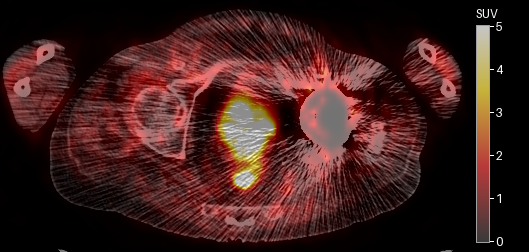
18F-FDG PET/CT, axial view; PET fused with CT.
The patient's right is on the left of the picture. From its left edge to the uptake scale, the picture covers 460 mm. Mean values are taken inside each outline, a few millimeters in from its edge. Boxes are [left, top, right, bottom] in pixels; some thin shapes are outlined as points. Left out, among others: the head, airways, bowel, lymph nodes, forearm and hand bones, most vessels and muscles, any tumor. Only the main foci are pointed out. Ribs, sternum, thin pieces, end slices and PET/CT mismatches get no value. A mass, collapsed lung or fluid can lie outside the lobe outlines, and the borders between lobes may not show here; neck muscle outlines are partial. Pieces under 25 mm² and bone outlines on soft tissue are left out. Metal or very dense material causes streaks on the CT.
Pelvic level.
Left femoral artery at [303, 73, 311, 81]. Right external iliac or femoral artery at [172, 60, 182, 69]. The right external iliac or femoral vein is at [181, 64, 188, 74]. Left gluteus maximus [288, 178, 380, 220]: SUVmean 0.8. Right gluteus maximus [91, 164, 199, 220]: SUVmean 0.6. Right gluteus medius, [72, 110, 116, 159], SUVmean 0.8. Right gluteus minimus at outline 109,112 113,113 117,125 133,141 134,146 124,145 116,135 109,131 106,123 106,116. Right iliopsoas: [134, 61, 154, 71]. The left hip bone is at [278, 72, 350, 171], SUVmean 1.1. The right ilium, acetabulum and superior pubic ramus are at outline 218,60 237,60 239,63 220,71 194,98 185,136 185,157 164,155 144,143 141,127 160,127 171,114 171,106 161,89, SUVmean 1.0. Sacrum, [201, 203, 279, 226], SUVmean 0.9. Left femur [299, 90, 356, 142]: SUVmean 0.4. Right femur, [131, 87, 178, 129], SUVmean 0.7.
There is increased uptake at [222, 100, 273, 158] and [235, 169, 255, 187] (brightest of these: peak above SUV 5, the top of the scale).